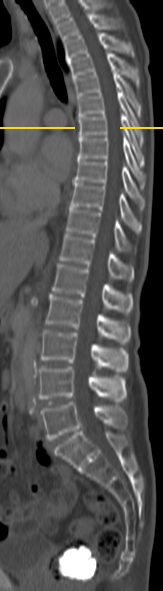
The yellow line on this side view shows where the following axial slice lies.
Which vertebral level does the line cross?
Level: T7.
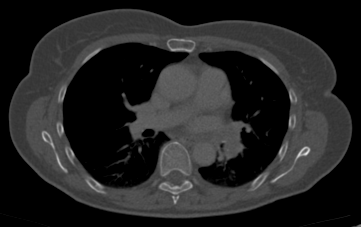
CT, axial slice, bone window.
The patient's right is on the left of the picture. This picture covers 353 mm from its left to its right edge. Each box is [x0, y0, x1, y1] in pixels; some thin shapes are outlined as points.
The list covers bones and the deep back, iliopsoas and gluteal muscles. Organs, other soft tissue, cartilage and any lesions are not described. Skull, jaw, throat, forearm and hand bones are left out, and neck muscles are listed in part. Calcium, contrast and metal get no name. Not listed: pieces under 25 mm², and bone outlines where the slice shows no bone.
Part of T6: [172, 195, 177, 202]. T7 at [160, 141, 190, 176] and [158, 181, 193, 194]. The left rib 3 is at [261, 58, 277, 73]. The left rib 4 is at [289, 89, 296, 103]. Left rib 5 at [289, 115, 294, 128]. Left rib 6: [278, 143, 287, 160]. The left rib 7 is at [249, 174, 267, 190]. Right rib 3 at [81, 49, 99, 63]. The right rib 4 is at [58, 86, 65, 102]. Right rib 5 at [57, 123, 63, 137]. The right rib 6 is at [66, 147, 74, 165]. Right rib 7: [86, 177, 105, 193]. Sternum: [166, 38, 195, 51]. Left scapula at [273, 146, 309, 181]. Right scapula at [42, 131, 66, 171]. The left paraspinal muscles are at [180, 192, 216, 206]. Right paraspinal muscles: [140, 192, 170, 206].